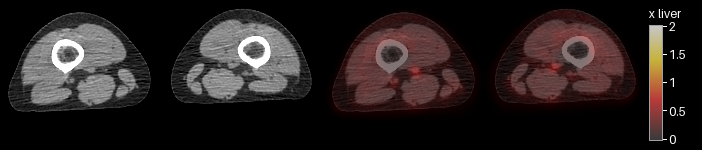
PET/CT with FDG, axial view; left: CT; right: fused PET/CT.
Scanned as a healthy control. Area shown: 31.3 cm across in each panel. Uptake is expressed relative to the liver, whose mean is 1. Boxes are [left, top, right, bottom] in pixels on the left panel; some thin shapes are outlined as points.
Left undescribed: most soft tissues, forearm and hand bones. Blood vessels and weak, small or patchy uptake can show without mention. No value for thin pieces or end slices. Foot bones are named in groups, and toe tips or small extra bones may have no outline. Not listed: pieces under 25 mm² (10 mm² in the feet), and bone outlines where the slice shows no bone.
The slice passes through the thighs.
Left femur [238, 35, 270, 68]: mean uptake 0.1 times the liver's. Right femur [51, 39, 83, 73]: mean uptake 0.1 times the liver's.